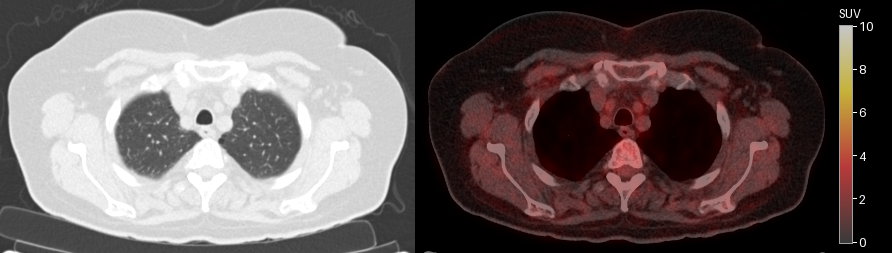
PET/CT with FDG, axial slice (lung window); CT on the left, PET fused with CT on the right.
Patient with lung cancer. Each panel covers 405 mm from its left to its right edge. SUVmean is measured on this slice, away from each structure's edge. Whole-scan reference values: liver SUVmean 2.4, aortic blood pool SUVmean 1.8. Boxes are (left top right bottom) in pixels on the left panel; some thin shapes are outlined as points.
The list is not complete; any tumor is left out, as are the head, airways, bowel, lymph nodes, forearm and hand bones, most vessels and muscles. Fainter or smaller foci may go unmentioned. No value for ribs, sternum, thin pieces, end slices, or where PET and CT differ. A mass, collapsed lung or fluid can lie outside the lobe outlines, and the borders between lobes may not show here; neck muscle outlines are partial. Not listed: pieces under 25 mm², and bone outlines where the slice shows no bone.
Thoracic level.
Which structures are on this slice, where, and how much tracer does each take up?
Structures:
Upper lobe of the left lung: (219 89 301 179); mean SUV 0.5, well below the liver
Upper lobe of the right lung: (114 91 200 179); mean SUV 0.5, well below the liver
Left paraspinal muscles: (213 186 244 210); mean SUV 1.0
Right paraspinal muscles: (167 186 200 208); mean SUV 1.2
Right clavicle: (176 72 189 86)
Left scapula: outline 336,141 345,141 347,147 334,154 329,173 312,194 314,208 302,211 285,206 284,201 305,194 322,178 330,162 331,144; mean SUV 1.7
Right scapula: outline 70,143 85,146 89,173 109,196 130,206 132,215 112,215 106,211 106,197 86,175 82,159 69,149; mean SUV 1.3
Sternum: (184 61 238 80)
Vertebrae (parts of two levels): (190 140 223 168) and (188 174 200 177) and outline 222,175 226,179 213,189 207,198 207,210 204,210 201,192 188,177 200,178 207,183 214,177; mean SUV 2.7
Right ribs: (141 77 161 90) and (107 103 119 131) and (114 166 138 185)
Left ribs: (257 76 275 88) and (298 104 309 137) and (273 169 300 188)